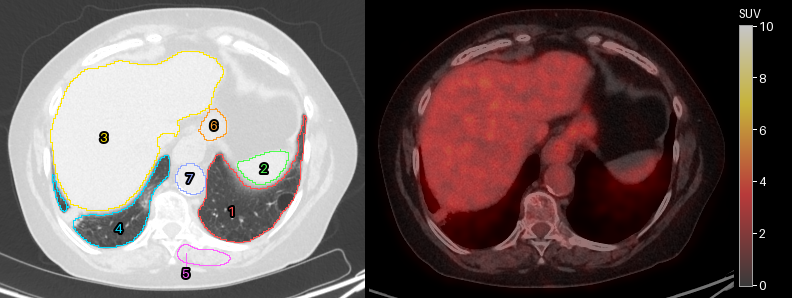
18F-FDG PET/CT, transverse slice (lung window); left: CT; right: fused PET/CT.
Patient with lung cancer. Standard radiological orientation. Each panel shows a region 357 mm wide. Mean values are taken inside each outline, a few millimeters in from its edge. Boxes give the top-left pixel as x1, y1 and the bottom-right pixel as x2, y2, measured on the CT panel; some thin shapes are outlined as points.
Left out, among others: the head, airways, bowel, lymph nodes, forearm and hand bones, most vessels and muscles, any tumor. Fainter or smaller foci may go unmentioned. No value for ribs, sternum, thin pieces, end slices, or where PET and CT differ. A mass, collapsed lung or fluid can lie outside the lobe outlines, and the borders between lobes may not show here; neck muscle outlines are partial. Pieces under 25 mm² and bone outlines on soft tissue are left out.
Lower chest and upper abdomen.
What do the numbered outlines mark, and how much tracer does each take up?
1: lower lobe of the left lung, mean SUV 0.8
2: spleen
3: liver, mean SUV 3.0
4: lower lobe of the right lung, mean SUV 1.1
5: left paraspinal muscles, mean SUV 0.7
6: stomach with its contents, mean SUV 3.3
7: aorta, mean SUV 2.2
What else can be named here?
IVC: x1=158 y1=134 x2=174 y2=147
Right paraspinal muscles: x1=114 y1=245 x2=166 y2=268; mean SUV 0.9
Vertebrae (parts of two levels): x1=154 y1=192 x2=202 y2=247 and x1=160 y1=240 x2=181 y2=254; mean SUV 1.7
Right ribs: x1=82 y1=51 x2=101 y2=65 and x1=49 y1=90 x2=60 y2=115 and x1=44 y1=150 x2=49 y2=176 and x1=127 y1=221 x2=154 y2=249 and x1=60 y1=222 x2=100 y2=254
Left ribs: x1=270 y1=58 x2=289 y2=75 and x1=304 y1=98 x2=312 y2=118 and x1=304 y1=143 x2=309 y2=163 and x1=269 y1=194 x2=300 y2=237 and outline 192,222 202,233 211,238 243,247 231,250 204,244 192,229